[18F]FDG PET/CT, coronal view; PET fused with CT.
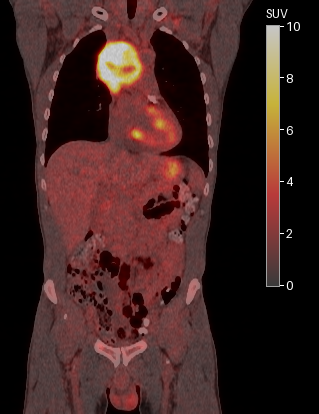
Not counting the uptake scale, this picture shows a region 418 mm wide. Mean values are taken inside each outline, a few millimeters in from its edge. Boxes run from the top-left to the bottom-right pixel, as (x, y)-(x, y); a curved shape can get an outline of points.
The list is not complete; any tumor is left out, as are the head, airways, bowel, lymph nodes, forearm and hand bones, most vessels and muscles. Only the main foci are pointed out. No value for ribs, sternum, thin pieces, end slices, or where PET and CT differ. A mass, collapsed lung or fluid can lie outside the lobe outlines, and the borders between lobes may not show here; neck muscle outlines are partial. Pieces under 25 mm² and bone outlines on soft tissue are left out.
The plane lies in the middle of the trunk.
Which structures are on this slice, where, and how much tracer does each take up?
Bladder: (117, 341)-(128, 346). Gallbladder, (90, 193)-(104, 229), mean SUV 1.9, similar to the liver. The liver is at (46, 140)-(167, 254), mean SUV 1.9. Lower lobe of the left lung, (162, 131)-(207, 175), mean SUV 0.5, well below the liver. The lower lobe of the right lung is at (45, 114)-(107, 162), mean SUV 0.3, well below the liver. Middle lobe of the right lung, (50, 92)-(110, 126), mean SUV 0.4, well below the liver. The upper lobe of the left lung is at (151, 30)-(206, 136), mean SUV 0.5, well below the liver. Upper lobe of the right lung (52, 30)-(107, 102): mean SUV 0.4, well below the liver. The pancreas is at (109, 197)-(133, 226) and (136, 182)-(162, 201), mean SUV 2.0, similar to the liver. Spleen, (188, 161)-(202, 184), mean SUV 1.8, similar to the liver. The stomach with its contents is at (153, 159)-(184, 186), mean SUV 3.6, above the liver. Left lobe of the thyroid (133, 0)-(145, 27): mean SUV 1.4, below the liver. Right lobe of the thyroid, (119, 0)-(127, 21), mean SUV 1.5, below the liver. Heart muscle, outline (152, 107) (163, 107) (173, 112) (180, 124) (182, 136) (178, 143) (170, 149) (163, 149) (162, 151) (150, 149) (141, 143) (135, 132) (138, 127) (143, 138) (156, 146) (165, 146) (174, 141) (177, 136) (177, 129) (172, 118) (166, 113) (150, 110), mean SUV 3.0, above the liver. Left atrium, (120, 96)-(147, 125), mean SUV 1.6, below the liver. Right atrium, (109, 109)-(130, 136), mean SUV 1.6, below the liver. Left ventricle (139, 111)-(176, 145): mean SUV 3.4, above the liver. The aorta is at (139, 52)-(154, 65), mean SUV 1.4, below the liver. The left external iliac or femoral artery is at (153, 318)-(155, 321). Right external iliac artery: (85, 313)-(91, 319). Left external iliac or femoral vein: (150, 326)-(155, 334). Right external iliac or femoral vein at (87, 320)-(93, 331). The IVC is at (106, 131)-(126, 153), mean SUV 1.2, below the liver. Pulmonary artery, (135, 73)-(157, 93), mean SUV 1.8, similar to the liver. Left iliopsoas muscle, (156, 288)-(185, 362), mean SUV 1.3. The right iliopsoas muscle is at (57, 296)-(84, 362), mean SUV 1.2. The left pubis is at (122, 341)-(146, 364), mean SUV 1.9. Left iliac bone (186, 277)-(198, 302): mean SUV 1.8. The right pubis is at (94, 339)-(119, 366), mean SUV 1.9. Right iliac bone, (43, 279)-(56, 302), mean SUV 1.7. The left clavicle is at (153, 7)-(165, 21), mean SUV 1.0. Right clavicle (92, 6)-(107, 20): mean SUV 1.0. Right ribs at (90, 26)-(100, 31) and (73, 39)-(77, 46) and (60, 54)-(64, 63) and (53, 71)-(56, 80) and (48, 90)-(52, 100) and (45, 109)-(49, 119) and (42, 129)-(47, 139) and (40, 154)-(44, 164) and (42, 178)-(44, 188). The left ribs are at (160, 26)-(171, 33) and (183, 41)-(187, 48) and (194, 58)-(199, 65) and (200, 73)-(204, 83) and (204, 94)-(207, 104) and (207, 114)-(210, 125) and (207, 135)-(212, 145) and (209, 159)-(211, 169) and (204, 184)-(207, 194).
Increased uptake in the chest, right of the midline, next to the upper lobe of the right lung and the pulmonary artery covers (95, 39)-(144, 93) (peak above the display maximum of SUV 10).